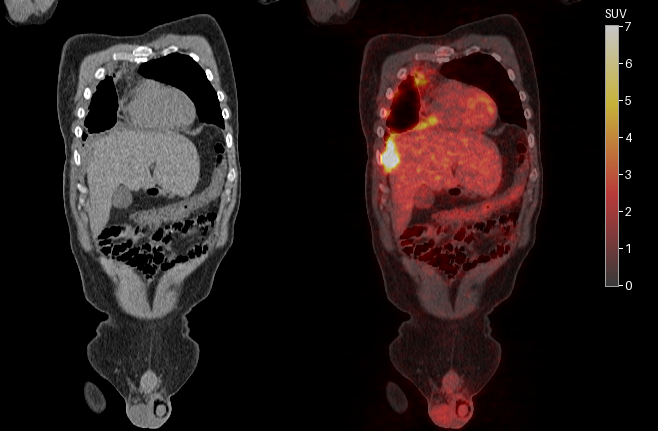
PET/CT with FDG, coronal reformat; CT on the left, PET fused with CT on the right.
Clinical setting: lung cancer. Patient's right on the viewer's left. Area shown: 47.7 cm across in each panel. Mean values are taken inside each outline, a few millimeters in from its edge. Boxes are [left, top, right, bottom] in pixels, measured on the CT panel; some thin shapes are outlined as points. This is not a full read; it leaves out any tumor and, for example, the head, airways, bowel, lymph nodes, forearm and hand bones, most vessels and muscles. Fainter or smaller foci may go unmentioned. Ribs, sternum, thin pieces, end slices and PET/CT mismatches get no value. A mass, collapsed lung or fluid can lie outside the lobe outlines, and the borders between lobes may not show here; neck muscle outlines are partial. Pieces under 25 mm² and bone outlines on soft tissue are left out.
The plane lies in the front part of the trunk.
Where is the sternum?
At [133, 47, 150, 63].
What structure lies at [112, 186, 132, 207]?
Gallbladder, SUVmean 1.7, below the liver.
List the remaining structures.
Stomach: [145, 186, 174, 198]
Right ribs: [96, 69, 102, 78] and [85, 88, 89, 98] and [78, 109, 82, 117] and [75, 127, 80, 136] and [74, 152, 79, 164]
Left ribs: [169, 47, 174, 51] and [192, 54, 196, 59] and [206, 69, 211, 80] and [217, 92, 222, 100] and [222, 109, 227, 119] and [227, 135, 230, 145] and [228, 171, 233, 179]
Myocardium: outline 166,88 179,88 193,101 195,113 193,121 189,125 173,125 162,113 159,99; SUVmean 2.3, similar to the liver
Right upper lobe: [96, 79, 114, 93]
Right middle lobe: [84, 90, 116, 132] and [82, 135, 85, 138]; SUVmean 0.6, well below the liver
Left upper lobe: [139, 54, 222, 126]; SUVmean 0.4, well below the liver
Liver: [86, 131, 199, 237]; SUVmean 2.3 away from the focus
Right ventricle: [129, 79, 174, 128]; SUVmean 1.8, below the liver
Left ventricle: [167, 94, 191, 121]; SUVmean 2.6, similar to the liver
Increased uptake at the edge of the liver covers [78, 131, 97, 171] (peak above SUV 7, the top of the scale). Focal uptake in the chest, right of the midline, next to the right middle lobe and the liver, at [115, 122, 125, 128]: peak SUV 5.0 in this picture. Focal uptake in the chest, right of the midline, next to the right upper lobe, at [112, 71, 125, 85]: peak SUV 4.5 in this picture. A focus of increased uptake lies in the chest, right of the midline, next to the right middle lobe and a right rib, at [84, 111, 86, 115]; peak SUV 3.6 in this picture.